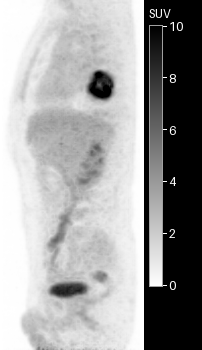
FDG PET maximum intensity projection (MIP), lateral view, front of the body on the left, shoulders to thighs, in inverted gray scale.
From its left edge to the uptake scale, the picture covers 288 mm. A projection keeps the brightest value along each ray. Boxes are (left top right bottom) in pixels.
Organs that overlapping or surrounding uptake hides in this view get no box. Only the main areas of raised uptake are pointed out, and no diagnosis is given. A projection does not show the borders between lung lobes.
From top to bottom:
Liver: (22 106 116 183); projected value about SUV 3.1
Urinary bladder: (44 280 90 300); peak SUV 8.9 in this picture
Kidney region: (71 134 108 192); peak SUV 6.4 in this picture
An area of increased uptake lies at the level of the chest, covering (85 68 115 101); peak above SUV 10, the top of the scale.
Further increased uptake at (48 212 70 248) and (93 271 107 281) (brightest of these: peak SUV 6.0 in this picture) lies outside the named organs, though on this projection it may overlap them.